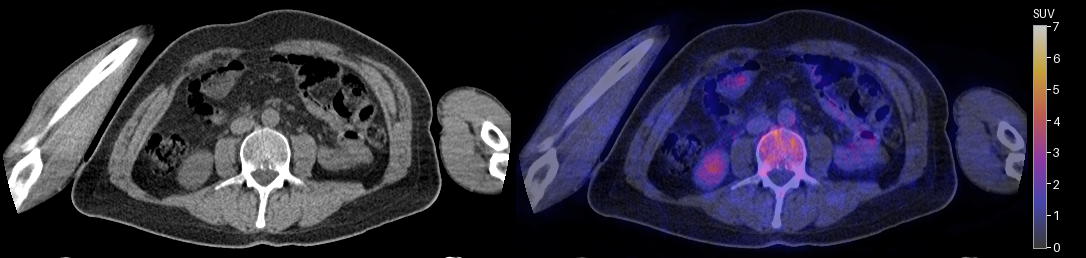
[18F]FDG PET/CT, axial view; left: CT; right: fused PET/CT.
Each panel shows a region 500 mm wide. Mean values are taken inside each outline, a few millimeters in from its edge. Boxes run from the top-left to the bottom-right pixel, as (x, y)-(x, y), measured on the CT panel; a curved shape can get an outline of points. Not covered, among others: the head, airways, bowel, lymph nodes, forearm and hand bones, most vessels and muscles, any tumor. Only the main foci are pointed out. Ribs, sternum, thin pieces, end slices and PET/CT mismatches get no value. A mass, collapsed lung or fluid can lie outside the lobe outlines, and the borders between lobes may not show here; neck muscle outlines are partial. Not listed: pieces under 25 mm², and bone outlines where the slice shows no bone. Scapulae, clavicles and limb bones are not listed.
Abdomen.
[{"structure": "right kidney", "location": "(178, 151)-(211, 185)", "uptake": "SUVmean 2.7"}, {"structure": "aorta", "location": "(261, 108)-(279, 125)", "uptake": "SUVmean 1.6"}, {"structure": "inferior vena cava", "location": "(231, 116)-(254, 133)", "uptake": "SUVmean 1.4"}, {"structure": "left deep back muscles", "location": "(269, 189)-(336, 229)", "uptake": "SUVmean 0.9"}, {"structure": "right deep back muscles", "location": "(194, 189)-(256, 229)", "uptake": "SUVmean 0.9"}, {"structure": "left psoas", "location": "(292, 136)-(314, 176)", "uptake": "SUVmean 0.8"}, {"structure": "right psoas", "location": "(215, 137)-(236, 175)", "uptake": "SUVmean 0.8"}, {"structure": "vertebra", "location": "outline (264, 128) (285, 137) (290, 149) (288, 173) (300, 182) (283, 179) (280, 187) (275, 185) (270, 189) (263, 208) (263, 225) (258, 227) (258, 189) (248, 185) (245, 179) (217, 186) (243, 172) (241, 145) (249, 134)", "uptake": "SUVmean 2.9"}]